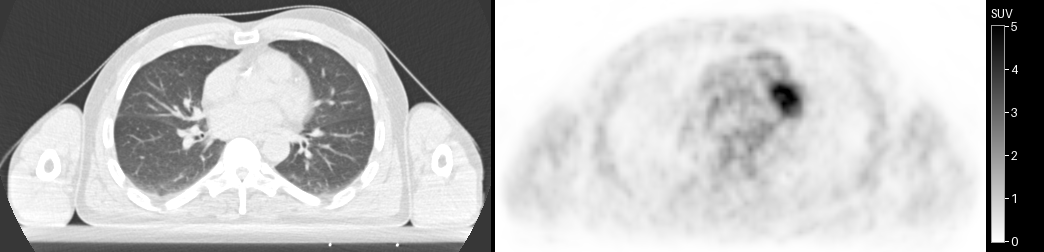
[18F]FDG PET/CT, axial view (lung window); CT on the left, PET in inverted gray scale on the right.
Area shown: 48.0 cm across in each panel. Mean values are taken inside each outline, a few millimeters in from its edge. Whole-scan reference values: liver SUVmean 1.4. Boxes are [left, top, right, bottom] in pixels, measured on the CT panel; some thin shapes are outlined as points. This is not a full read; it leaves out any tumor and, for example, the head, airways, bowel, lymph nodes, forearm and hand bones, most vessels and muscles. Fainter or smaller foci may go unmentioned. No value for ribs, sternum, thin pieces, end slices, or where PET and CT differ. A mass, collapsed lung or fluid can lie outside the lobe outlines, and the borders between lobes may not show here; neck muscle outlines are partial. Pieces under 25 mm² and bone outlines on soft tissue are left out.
Thoracic level.
| Structure | Location | Uptake |
|---|---|---|
| left lower lobe | [275, 116, 373, 195] | SUVmean 0.4, well below the liver |
| right lower lobe | [114, 116, 225, 197] and [199, 122, 204, 130] | SUVmean 0.4, well below the liver |
| right middle lobe | [117, 62, 214, 129] | SUVmean 0.5, well below the liver |
| left upper lobe | [268, 39, 371, 126] | SUVmean 0.4, well below the liver |
| right upper lobe | [146, 45, 239, 67] | - |
| myocardium | [274, 82, 305, 112] | SUVmean 4.7, well above the liver |
| left atrium | [214, 99, 281, 135] | SUVmean 1.1, below the liver |
| right atrium | [205, 64, 234, 100] | SUVmean 1.3, similar to the liver |
| right ventricle | [257, 54, 291, 81] | SUVmean 1.4, similar to the liver |
| aorta | [237, 73, 268, 101] and [262, 134, 288, 161] | SUVmean 1.2, similar to the liver |
| left deep back muscles | [248, 191, 291, 215] | SUVmean 0.8 |
| right deep back muscles | [191, 191, 238, 215] | SUVmean 0.7 |
| left humerus | [432, 144, 451, 175] | SUVmean 0.4 |
| right humerus | [37, 148, 60, 180] | SUVmean 0.6 |
| sternum | [234, 30, 258, 43] | - |
| vertebrae (parts of two levels) | [209, 139, 276, 195] and [239, 188, 245, 213] | SUVmean 1.2 |
| right ribs | [174, 41, 182, 46] and [117, 65, 137, 98] and [103, 121, 113, 147] and [109, 161, 124, 186] and outline 220,162 222,171 213,176 207,186 203,186 194,197 184,203 168,206 169,201 178,198 and [129, 190, 157, 210] | - |
| left ribs | [312, 36, 319, 41] and [359, 67, 376, 101] and [376, 124, 384, 150] and [362, 162, 376, 187] and outline 262,163 318,201 308,203 278,186 269,174 262,172 and [328, 188, 353, 209] | - |